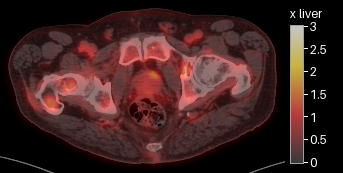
FDG PET/CT, transverse slice; fused image.
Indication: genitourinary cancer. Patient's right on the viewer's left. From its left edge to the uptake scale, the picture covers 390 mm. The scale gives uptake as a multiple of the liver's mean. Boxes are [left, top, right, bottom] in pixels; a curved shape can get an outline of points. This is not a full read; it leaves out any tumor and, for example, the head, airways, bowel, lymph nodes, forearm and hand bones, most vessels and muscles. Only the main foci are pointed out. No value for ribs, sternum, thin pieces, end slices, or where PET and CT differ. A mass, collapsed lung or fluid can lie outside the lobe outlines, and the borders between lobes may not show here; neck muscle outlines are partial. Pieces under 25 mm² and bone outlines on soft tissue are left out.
Pelvis.
Structures:
Left femoral artery: [194, 29, 202, 37]
Right femoral artery: [80, 41, 87, 48]
Left femoral vein: [184, 33, 193, 42]
Right femoral vein: [88, 44, 96, 50]
Left gluteus maximus: [171, 99, 252, 150]; mean uptake 0.2 times the liver's
Right gluteus maximus: [48, 115, 135, 156]; mean uptake 0.2 times the liver's
Left iliopsoas: [204, 35, 231, 56]; mean uptake 0.3 times the liver's
Right iliopsoas: [62, 54, 78, 68]; mean uptake 0.3 times the liver's
Left acetabulum and ischium: [179, 54, 213, 110]; mean uptake 0.7 times the liver's
Left pubic bone: [143, 35, 178, 60]; mean uptake 0.8 times the liver's
Right acetabulum and ischium: [86, 80, 115, 114]; mean uptake 0.6 times the liver's
Right pubic bone: [119, 37, 141, 65]; mean uptake 0.8 times the liver's
Coccyx or lowest sacrum: [146, 142, 161, 150]
Left femur: [193, 54, 250, 94]; mean uptake 0.3 times the liver's
Right femur: [35, 73, 94, 114]; mean uptake 0.8 times the liver's